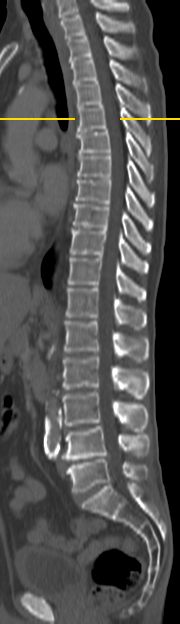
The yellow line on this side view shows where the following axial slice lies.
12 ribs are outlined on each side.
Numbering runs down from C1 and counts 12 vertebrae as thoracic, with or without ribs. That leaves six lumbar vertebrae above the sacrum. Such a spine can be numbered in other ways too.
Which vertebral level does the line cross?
The line crosses the T6 vertebral body.
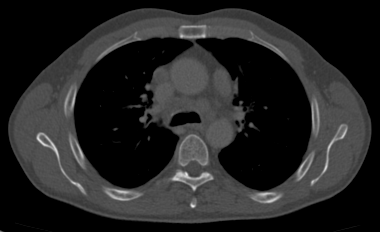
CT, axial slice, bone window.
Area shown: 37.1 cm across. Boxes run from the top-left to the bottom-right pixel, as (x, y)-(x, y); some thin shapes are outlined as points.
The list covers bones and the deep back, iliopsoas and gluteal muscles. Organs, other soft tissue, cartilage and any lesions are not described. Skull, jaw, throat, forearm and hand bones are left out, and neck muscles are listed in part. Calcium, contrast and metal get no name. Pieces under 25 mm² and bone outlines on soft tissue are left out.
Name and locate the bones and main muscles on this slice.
Part of T5: (191, 197)-(196, 207). The T6 vertebra is at (178, 134)-(208, 166) and (166, 171)-(213, 190). The left 3rd rib is at (248, 32)-(289, 62). The left 4th rib is at (311, 98)-(318, 136). Left 5th rib at (296, 152)-(313, 181). The left 6th rib is at (248, 192)-(281, 202). Right 3rd rib: (96, 32)-(139, 61). The right 4th rib is at (65, 86)-(75, 117). Right 5th rib: (70, 135)-(85, 168). Right 6th rib at (105, 188)-(144, 199). Sternum at (178, 25)-(207, 38). The left scapula is at outline (341, 124) (347, 126) (346, 133) (332, 144) (328, 154) (327, 168) (311, 184) (311, 181) (322, 171) (327, 146). Right scapula: outline (40, 132) (46, 134) (53, 142) (58, 151) (62, 168) (72, 180) (82, 186) (85, 193) (63, 174) (55, 153) (37, 140) (36, 135). The left deep back muscles are at (199, 183)-(232, 207). Right deep back muscles: (154, 185)-(189, 207).